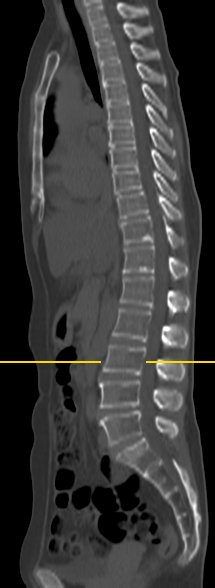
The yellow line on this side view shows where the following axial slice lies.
Level: L3.
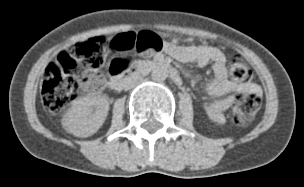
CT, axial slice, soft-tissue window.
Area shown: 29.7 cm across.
Cross-sectional areas at the third lumbar vertebra:
Skeletal muscle: 72 cm², mean density 33 HU
Visceral fat: 53 cm², mean density -83 HU
Subcutaneous fat: 90 cm²